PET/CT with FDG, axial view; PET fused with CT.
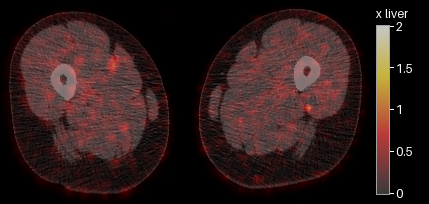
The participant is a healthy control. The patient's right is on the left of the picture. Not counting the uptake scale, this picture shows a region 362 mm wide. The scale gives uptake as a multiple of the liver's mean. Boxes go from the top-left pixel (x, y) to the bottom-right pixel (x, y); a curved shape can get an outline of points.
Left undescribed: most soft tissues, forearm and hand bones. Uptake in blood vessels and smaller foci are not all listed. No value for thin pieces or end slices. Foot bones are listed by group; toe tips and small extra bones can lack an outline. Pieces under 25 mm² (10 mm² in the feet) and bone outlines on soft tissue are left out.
The slice passes through the thighs.
[{"structure": "left femur", "location": "(293, 55) to (320, 90)", "uptake": "mean uptake 0.2 times the liver's"}, {"structure": "right femur", "location": "(50, 63) to (76, 100)", "uptake": "mean uptake 0.1 times the liver's"}]